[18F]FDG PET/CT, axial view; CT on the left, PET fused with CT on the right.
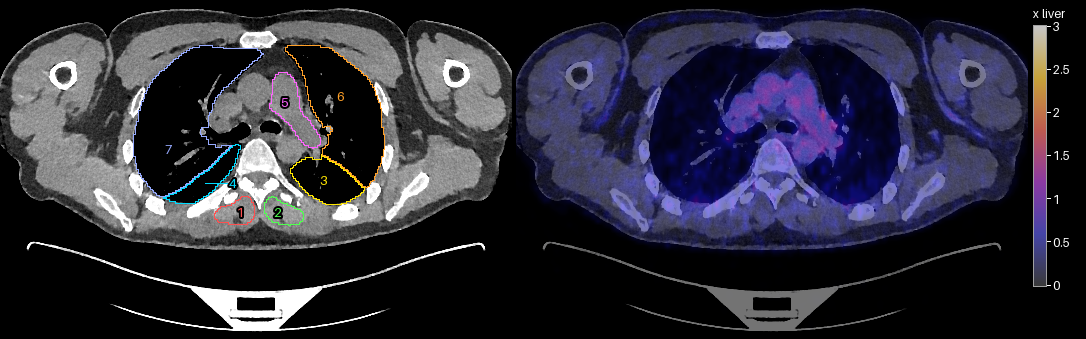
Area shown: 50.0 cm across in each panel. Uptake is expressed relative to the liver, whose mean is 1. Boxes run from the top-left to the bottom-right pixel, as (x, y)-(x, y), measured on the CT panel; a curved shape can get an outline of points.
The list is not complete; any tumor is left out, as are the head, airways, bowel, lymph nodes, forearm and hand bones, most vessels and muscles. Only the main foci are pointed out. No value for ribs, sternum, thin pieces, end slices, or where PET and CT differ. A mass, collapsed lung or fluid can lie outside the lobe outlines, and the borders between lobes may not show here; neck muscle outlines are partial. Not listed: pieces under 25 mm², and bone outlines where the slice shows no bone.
The slice passes through the chest.
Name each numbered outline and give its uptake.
1: right paraspinal muscles, about 0.4 x liver
2: left paraspinal muscles, about 0.4 x liver
3: lower lobe of the left lung, about 0.4 x liver
4: lower lobe of the right lung, about 0.3 x liver
5: pulmonary artery, about 0.8 x liver
6: upper lobe of the left lung, about 0.2 x liver
7: upper lobe of the right lung, about 0.2 x liver
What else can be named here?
Aorta: (238, 73)-(269, 107) and (276, 138)-(303, 164); about 0.8 x liver
Left humerus: (444, 59)-(470, 87); about 0.1 x liver
Right humerus: (49, 61)-(76, 89); about 0.2 x liver
Left scapula: outline (421, 173) (429, 177) (426, 187) (417, 195) (408, 198) (400, 210) (392, 218) (388, 218) (388, 211) (398, 203) (402, 193); about 0.5 x liver
Right scapula: outline (95, 190) (103, 191) (114, 200) (129, 220) (131, 229) (124, 229) (120, 220) (101, 206); about 0.4 x liver
Sternum: (240, 31)-(275, 47)
Vertebrae (parts of two levels): (239, 139)-(277, 172) and (239, 177)-(252, 187) and (265, 177)-(277, 187) and (241, 187)-(275, 209) and (224, 193)-(238, 204) and (278, 193)-(292, 203); about 0.6 x liver
Right ribs: (131, 86)-(145, 115) and (123, 140)-(133, 162) and outline (238, 169) (241, 173) (239, 179) (216, 207) (188, 218) (183, 217) (181, 212) (228, 182) and (129, 173)-(142, 193) and (144, 197)-(162, 215)
Left ribs: (374, 82)-(388, 113) and (383, 143)-(393, 170) and (276, 170)-(305, 206) and (368, 183)-(380, 202) and (331, 205)-(357, 219)